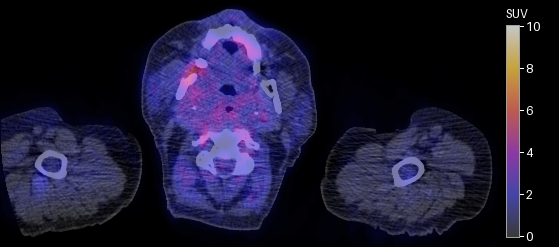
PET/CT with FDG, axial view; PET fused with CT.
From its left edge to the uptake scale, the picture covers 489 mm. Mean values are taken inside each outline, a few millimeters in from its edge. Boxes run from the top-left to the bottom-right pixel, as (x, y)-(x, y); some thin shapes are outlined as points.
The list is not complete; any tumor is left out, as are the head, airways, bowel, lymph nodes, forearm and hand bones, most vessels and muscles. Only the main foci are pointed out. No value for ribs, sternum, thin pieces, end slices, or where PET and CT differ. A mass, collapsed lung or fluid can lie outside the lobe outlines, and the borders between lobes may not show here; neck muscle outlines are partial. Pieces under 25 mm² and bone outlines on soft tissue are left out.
Level of the upper cervical spine.
Left humerus (392, 157)-(423, 187): SUVmean 1.4. Right humerus, (35, 150)-(67, 179), SUVmean 1.3. The cervical vertebrae (parts of two levels) are at (192, 130)-(257, 149) and (197, 147)-(253, 173), SUVmean 1.7.
There is a focus of increased uptake at the level of the upper neck, over 4 cm in front of the spine, right of the midline (peak SUV 5.3 in this picture), at (179, 62)-(207, 106). A focus of increased uptake lies at the level of the upper neck, over 4 cm in front of the spine, at (232, 35)-(258, 59); peak SUV 4.4 in this picture. There is a focus of increased uptake at the level of the upper neck, right of the midline, next to the spine (peak SUV 4.3 in this picture), at (200, 121)-(210, 146). Focal uptake at the level of the upper neck, near the midline, in front of the spine, at (210, 96)-(249, 124): peak SUV 4.1 in this picture. There is a focus of increased uptake at the level of the upper neck, left of the midline, next to the spine (peak SUV 3.5 in this picture), at (235, 125)-(242, 130). At the edge of a vertebra, degenerative change or muscle can take up FDG; infection, inflammation or a tumor can look the same.